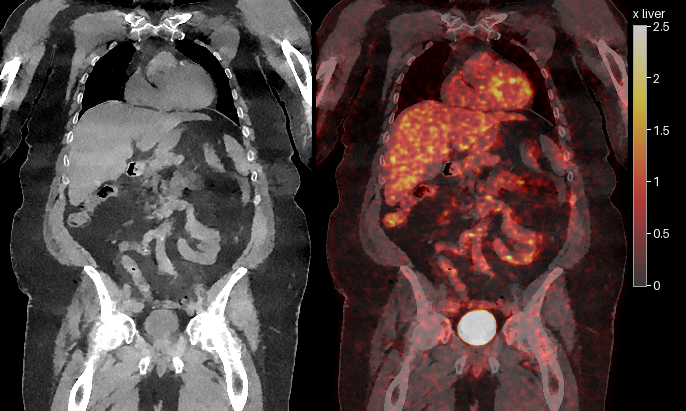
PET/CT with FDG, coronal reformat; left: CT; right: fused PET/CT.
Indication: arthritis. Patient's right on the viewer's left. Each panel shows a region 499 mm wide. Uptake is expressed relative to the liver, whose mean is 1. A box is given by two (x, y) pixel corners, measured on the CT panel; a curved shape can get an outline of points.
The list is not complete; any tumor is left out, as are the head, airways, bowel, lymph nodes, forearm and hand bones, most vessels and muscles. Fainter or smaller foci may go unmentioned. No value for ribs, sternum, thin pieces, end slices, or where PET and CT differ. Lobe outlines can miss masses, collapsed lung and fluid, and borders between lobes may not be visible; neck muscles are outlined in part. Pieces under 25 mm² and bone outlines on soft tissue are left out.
The plane lies in the middle of the trunk.
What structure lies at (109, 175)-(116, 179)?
Gallbladder.
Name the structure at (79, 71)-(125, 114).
Right middle lobe, mean uptake 0.1 times the liver's.
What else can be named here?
Left iliac artery: (155, 232)-(173, 274) and outline (175, 271) (178, 271) (182, 278) (187, 282) (189, 289) (192, 292) (194, 308) (190, 304) (190, 299) (186, 294) (187, 287) (180, 279) (180, 277) (175, 273); mean uptake 0.7 times the liver's
Aorta: (147, 70)-(157, 79)
Right clavicle: (123, 12)-(143, 25); mean uptake 0.1 times the liver's
Pancreas: (143, 150)-(183, 178); mean uptake 0.6 times the liver's
Left ventricle: (177, 69)-(208, 105); mean uptake 1.1 times the liver's
Right iliac vein: (132, 302)-(142, 313)
Left humerus: (281, 37)-(311, 103); mean uptake 0.3 times the liver's
Right atrium: (124, 71)-(152, 105); mean uptake 0.7 times the liver's
Right femur: outline (103, 322) (114, 322) (120, 326) (122, 339) (115, 348) (102, 349) (97, 352) (92, 364) (90, 393) (84, 410) (68, 410) (70, 390) (94, 351) (96, 330); mean uptake 0.2 times the liver's
Left clavicle: (166, 11)-(191, 26); mean uptake 0.3 times the liver's
Left gluteus minimus: (226, 285)-(243, 330); mean uptake 0.2 times the liver's
Right ribs: (108, 42)-(115, 49) and (92, 56)-(98, 64) and (80, 72)-(87, 83) and (77, 92)-(82, 103) and (73, 112)-(78, 123) and (66, 131)-(72, 141) and (63, 156)-(68, 165) and (62, 176)-(67, 183)
Left ilium and acetabulum: outline (240, 266) (244, 266) (246, 270) (235, 280) (228, 291) (223, 313) (221, 314) (223, 315) (223, 321) (221, 324) (210, 323) (206, 325) (198, 332) (195, 344) (192, 344) (186, 330) (190, 320) (201, 312) (210, 310) (210, 307) (232, 274); mean uptake 0.4 times the liver's
Right gluteus minimus: (86, 279)-(97, 316); mean uptake 0.1 times the liver's
Spleen: (224, 134)-(249, 174)
Right common iliac artery: (143, 230)-(161, 253); mean uptake 1.1 times the liver's
Liver: (67, 100)-(196, 205); mean uptake on this slice 1.0 times the whole liver's mean
Right iliopsoas: (100, 275)-(128, 313); mean uptake 0.2 times the liver's
Right ventricle: (148, 85)-(174, 110); mean uptake 0.8 times the liver's
Right ilium and acetabulum: outline (85, 265) (92, 266) (97, 272) (111, 302) (111, 314) (127, 315) (132, 320) (134, 334) (128, 343) (118, 326) (101, 320) (101, 305) (96, 285) (84, 269); mean uptake 0.4 times the liver's
Left ribs: (213, 52)-(220, 60) and (224, 69)-(231, 76) and (232, 89)-(236, 98) and (237, 107)-(242, 118) and (242, 126)-(248, 136) and (247, 151)-(252, 160) and (251, 172)-(256, 180)
Right inferior pubic (ischiopubic) ramus: (138, 357)-(148, 374); mean uptake 0.2 times the liver's
Left iliac vein: (186, 305)-(193, 314)
Right iliac artery: (130, 299)-(135, 304)
Right humerus: (0, 55)-(20, 104); mean uptake 0.3 times the liver's
Right upper lobe: (90, 41)-(132, 74); mean uptake 0.1 times the liver's
Sternum: (136, 21)-(173, 39)
Left femur: (200, 322)-(247, 410); mean uptake 0.3 times the liver's
Urinary bladder: (145, 309)-(178, 336); peak above 2.5 times the liver's mean, the top of the scale
Left lower lobe: (232, 117)-(238, 123)
Left iliopsoas: (195, 272)-(231, 313); mean uptake 0.2 times the liver's
Junction of the right ventricular outflow tract and the main pulmonary artery: (151, 52)-(175, 75); mean uptake 0.7 times the liver's
Right gluteus medius: (66, 306)-(83, 325); mean uptake 0.2 times the liver's
Myocardium: (167, 64)-(213, 110); mean uptake 0.8 times the liver's
Left inferior pubic (ischiopubic) ramus: (172, 356)-(182, 373); mean uptake 0.2 times the liver's
Left upper lobe: outline (183, 41) (193, 41) (198, 45) (203, 45) (219, 61) (228, 77) (228, 85) (237, 116) (232, 116) (231, 118) (216, 108) (218, 84) (206, 66) (175, 48) (175, 45); mean uptake 0.1 times the liver's
Stomach: (155, 127)-(181, 151); mean uptake 0.6 times the liver's
Left gluteus medius: (237, 284)-(254, 326); mean uptake 0.2 times the liver's
Increased uptake in or close to the urinary bladder lies at (141, 311)-(179, 344); peak above 2.5 times the liver's mean, the top of the scale.